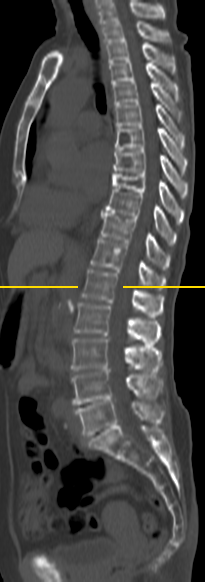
The yellow line on this side view shows where the following axial slice lies.
The line runs through the body of L1.
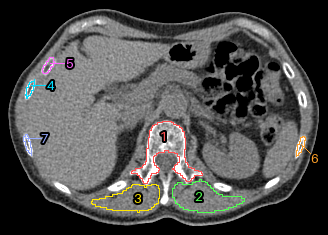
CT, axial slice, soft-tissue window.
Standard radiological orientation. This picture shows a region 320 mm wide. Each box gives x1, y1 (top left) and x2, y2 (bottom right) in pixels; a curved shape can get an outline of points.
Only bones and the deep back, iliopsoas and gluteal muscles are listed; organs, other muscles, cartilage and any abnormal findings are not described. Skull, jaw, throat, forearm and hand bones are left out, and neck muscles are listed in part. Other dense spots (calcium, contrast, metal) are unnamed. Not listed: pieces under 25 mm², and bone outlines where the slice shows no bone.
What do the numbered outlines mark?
1: L1 vertebra
2: left deep back muscles
3: right deep back muscles
4: right 9th rib
5: right 8th rib
6: left 10th rib
7: right 10th rib
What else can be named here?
Part of T12: x1=162 y1=184 x2=167 y2=201
Left 8th rib: x1=283 y1=62 x2=293 y2=76
Left 9th rib: x1=299 y1=91 x2=305 y2=106
Left 11th rib: x1=266 y1=178 x2=279 y2=187
Left 12th rib: x1=214 y1=184 x2=231 y2=190
Right 11th rib: x1=54 y1=182 x2=68 y2=192
Right 12th rib: x1=108 y1=182 x2=124 y2=190
Left psoas: x1=192 y1=141 x2=194 y2=153